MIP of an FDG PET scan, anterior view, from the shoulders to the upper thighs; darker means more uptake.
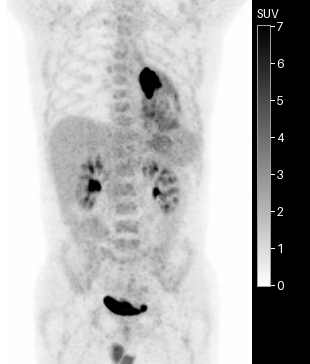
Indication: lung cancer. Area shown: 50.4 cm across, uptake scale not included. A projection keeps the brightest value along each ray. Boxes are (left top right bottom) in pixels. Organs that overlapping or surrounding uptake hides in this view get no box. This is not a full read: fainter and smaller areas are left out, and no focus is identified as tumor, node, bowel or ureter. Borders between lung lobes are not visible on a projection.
Organs that stand out:
- Liver: (46 115 168 219); projected value about SUV 2.1
- Spleen: (146 123 200 169); projected value about SUV 2.2
- Right kidney: (67 149 111 214); peak above SUV 7, the top of the scale
- Left kidney: (141 156 185 220); peak above SUV 7, the top of the scale
- Urinary bladder: (102 294 148 319); peak above SUV 7, the top of the scale
An area of increased uptake lies in the chest, left of the midline, covering (137 62 181 123); peak above SUV 7, the top of the scale. There is a focus of increased uptake in the region below the hip bones, right of the midline (peak SUV 5.0 in this picture), at (113 345 122 361). There is a focus of increased uptake in the lower chest or upper abdomen, left of the midline (peak SUV 4.3 in this picture), at (167 120 176 129). A focus of increased uptake lies in the region below the hip bones, near the midline, at (124 356 132 363); peak SUV 4.3 in this picture. There is a focus of increased uptake in the chest, left of the midline (peak SUV 2.9 in this picture), at (135 56 142 63).